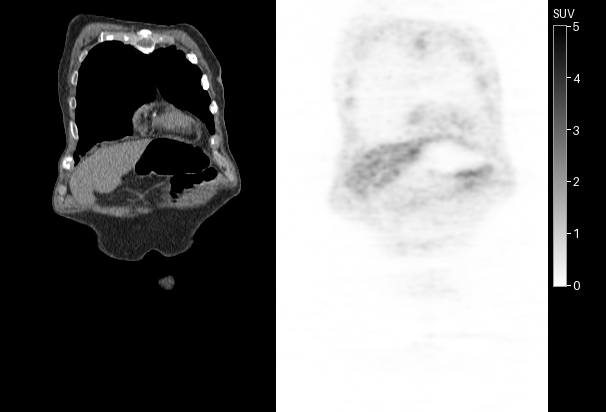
[18F]FDG PET/CT, coronal slice; CT on the left, PET in inverted gray scale on the right.
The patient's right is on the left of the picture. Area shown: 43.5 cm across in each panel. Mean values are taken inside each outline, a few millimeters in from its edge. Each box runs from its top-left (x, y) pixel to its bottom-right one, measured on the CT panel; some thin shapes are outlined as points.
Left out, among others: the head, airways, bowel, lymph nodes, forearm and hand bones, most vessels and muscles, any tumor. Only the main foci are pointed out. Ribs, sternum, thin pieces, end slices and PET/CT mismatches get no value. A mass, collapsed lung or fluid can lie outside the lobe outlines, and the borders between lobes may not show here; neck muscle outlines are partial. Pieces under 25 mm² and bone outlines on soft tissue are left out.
The plane lies in the front part of the trunk.
The liver is at (68, 140) to (150, 203), SUVmean 1.5. Right lower lobe: (74, 155) to (77, 164). Right middle lobe, (73, 101) to (140, 156), SUVmean 0.2, well below the liver. Left upper lobe, (149, 47) to (213, 132), SUVmean 0.2, well below the liver. Right upper lobe, (75, 41) to (154, 111), SUVmean 0.2, well below the liver. Stomach (133, 137) to (207, 175): SUVmean 0.3, well below the liver. Right atrium: (131, 109) to (141, 126). Right ventricle, (152, 105) to (193, 132), SUVmean 0.8, below the liver. Sternum at (134, 30) to (155, 53). Right ribs: (97, 32) to (104, 40) and (79, 52) to (85, 61) and (71, 71) to (77, 83) and (69, 99) to (75, 106) and (70, 122) to (77, 138) and (63, 157) to (71, 168). Left ribs at (186, 54) to (196, 63) and (202, 75) to (207, 89) and (210, 101) to (216, 113).